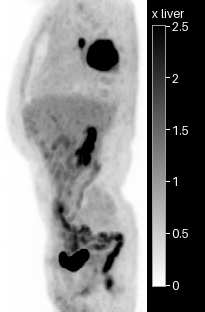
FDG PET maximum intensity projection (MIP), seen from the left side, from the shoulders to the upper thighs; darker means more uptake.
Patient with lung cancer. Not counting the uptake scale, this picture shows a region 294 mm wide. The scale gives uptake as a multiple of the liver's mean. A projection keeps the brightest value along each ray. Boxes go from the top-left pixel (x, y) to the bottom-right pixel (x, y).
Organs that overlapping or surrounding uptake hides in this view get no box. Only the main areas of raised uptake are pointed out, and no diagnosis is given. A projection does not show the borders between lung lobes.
From top to bottom:
Liver: (21, 90) to (116, 160); projected value about 1.1 x the liver's mean
Urinary bladder: (57, 246) to (105, 272); peak over 2.5 x liver, where the scale ends
Kidney region: (66, 119) to (105, 180); peak over 2.5 x liver, where the scale ends
An area of increased uptake lies at the level of the chest, covering (85, 39) to (120, 72); peak over 2.5 x liver, where the scale ends. Focal uptake at the level of the chest, at (76, 37) to (86, 52): peak over 2.5 x liver, where the scale ends.
Further areas of uptake project over the abdomen or pelvis at (102, 234) to (123, 272), (59, 214) to (70, 230), (106, 279) to (112, 290), (94, 244) to (105, 250), (57, 204) to (63, 214) and (72, 226) to (84, 234); highest among them: peak over 2.5 x liver, where the scale ends.